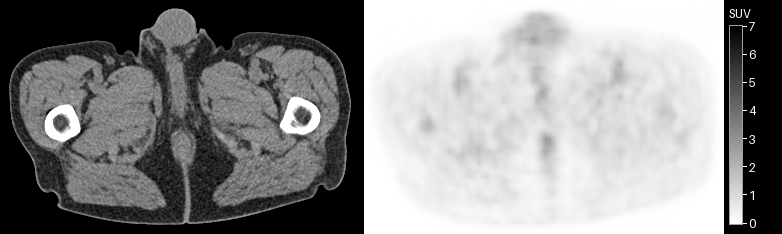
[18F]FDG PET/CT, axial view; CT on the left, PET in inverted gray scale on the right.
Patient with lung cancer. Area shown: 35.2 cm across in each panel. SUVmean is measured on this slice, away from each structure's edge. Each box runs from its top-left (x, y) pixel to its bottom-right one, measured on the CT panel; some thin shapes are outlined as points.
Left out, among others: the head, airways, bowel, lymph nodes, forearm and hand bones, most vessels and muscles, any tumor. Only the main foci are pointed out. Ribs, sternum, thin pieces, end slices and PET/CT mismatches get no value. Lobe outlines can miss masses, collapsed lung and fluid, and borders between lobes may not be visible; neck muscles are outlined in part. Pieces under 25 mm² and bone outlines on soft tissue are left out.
Level of the upper thighs, below the pelvic bones.
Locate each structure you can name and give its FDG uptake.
The left gluteus maximus is at (217, 145) to (320, 204), mean SUV 0.6. Right gluteus maximus (64, 156) to (160, 206): mean SUV 0.6. The left femur is at (280, 97) to (319, 134), mean SUV 1.1. Right femur (44, 104) to (80, 141): mean SUV 1.1.